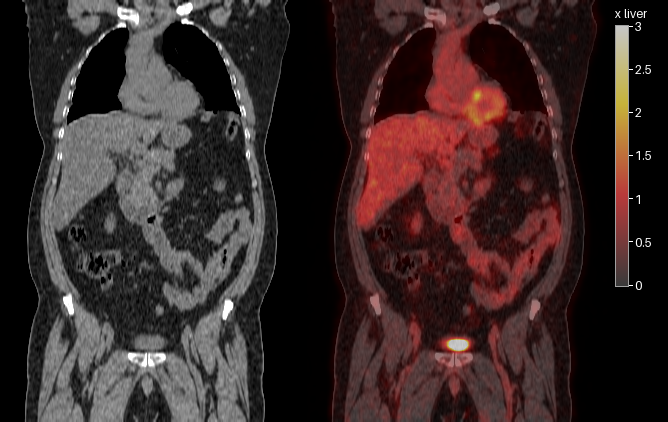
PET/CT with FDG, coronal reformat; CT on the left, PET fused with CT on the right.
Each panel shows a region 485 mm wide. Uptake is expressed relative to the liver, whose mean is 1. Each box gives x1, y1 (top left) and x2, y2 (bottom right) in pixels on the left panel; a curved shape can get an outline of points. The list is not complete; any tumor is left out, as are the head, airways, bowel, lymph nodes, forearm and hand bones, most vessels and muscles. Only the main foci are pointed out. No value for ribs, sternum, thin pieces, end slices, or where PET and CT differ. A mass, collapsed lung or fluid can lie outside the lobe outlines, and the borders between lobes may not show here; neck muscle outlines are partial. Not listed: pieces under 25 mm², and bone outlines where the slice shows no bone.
The plane lies in the middle of the trunk.
Structures:
- Urinary bladder: x1=133 y1=334 x2=163 y2=352; peak above 3 times the liver's mean, the top of the scale
- Right kidney: x1=106 y1=219 x2=112 y2=230
- Liver: x1=50 y1=109 x2=172 y2=230; here 1.0 times the whole liver's mean
- Left lower lobe: x1=206 y1=100 x2=239 y2=112
- Right lower lobe: x1=104 y1=109 x2=107 y2=112 and x1=67 y1=119 x2=71 y2=121
- Right middle lobe: x1=67 y1=75 x2=122 y2=118; mean uptake 0.2 times the liver's
- Left upper lobe: x1=163 y1=22 x2=235 y2=105; mean uptake 0.2 times the liver's
- Right upper lobe: x1=76 y1=28 x2=128 y2=83; mean uptake 0.2 times the liver's
- Pancreas: x1=132 y1=169 x2=154 y2=205 and x1=143 y1=147 x2=173 y2=171; mean uptake 0.6 times the liver's
- Stomach: x1=162 y1=125 x2=191 y2=149; mean uptake 0.7 times the liver's
- Left thyroid lobe: x1=150 y1=3 x2=159 y2=12
- Right thyroid lobe: x1=138 y1=3 x2=149 y2=12
- Myocardium: outline 168,81 190,81 191,84 194,84 200,102 189,118 163,118 158,112 155,103 162,103 168,113 188,113 194,102 194,97 188,87 176,87 171,93 164,93 164,84 167,84; mean uptake 1.0 times the liver's
- Right atrium: x1=117 y1=78 x2=148 y2=115; mean uptake 0.8 times the liver's
- Left ventricle: x1=156 y1=88 x2=193 y2=112; mean uptake 1.1 times the liver's
- Right ventricle: x1=148 y1=103 x2=158 y2=115
- Aorta: x1=126 y1=34 x2=154 y2=96; mean uptake 0.8 times the liver's
- Left external iliac or femoral artery: x1=185 y1=325 x2=191 y2=337
- Right external iliac artery: x1=102 y1=322 x2=109 y2=333
- Left external iliac or femoral vein: x1=182 y1=334 x2=189 y2=362
- Right external iliac or femoral vein: x1=105 y1=328 x2=112 y2=349
- Portal and splenic vein: x1=136 y1=159 x2=159 y2=174 and x1=117 y1=147 x2=126 y2=152
- Main pulmonary artery: x1=148 y1=56 x2=169 y2=83; mean uptake 0.8 times the liver's
- Left iliopsoas: x1=192 y1=303 x2=219 y2=371; mean uptake 0.2 times the liver's
- Right iliopsoas: x1=75 y1=309 x2=103 y2=371; mean uptake 0.3 times the liver's
- Left pubic bone near the pubic tubercle: x1=149 y1=353 x2=164 y2=365; mean uptake 0.5 times the liver's
- Left ilium: x1=222 y1=300 x2=232 y2=318
- Right pubic bone: x1=128 y1=353 x2=145 y2=365; mean uptake 0.5 times the liver's
- Right ilium: x1=64 y1=294 x2=73 y2=315
- Left clavicle: x1=177 y1=3 x2=191 y2=15
- Right clavicle: x1=118 y1=9 x2=138 y2=24
- Right ribs: x1=114 y1=22 x2=125 y2=27 and x1=99 y1=34 x2=103 y2=43 and x1=86 y1=47 x2=90 y2=55 and x1=78 y1=63 x2=82 y2=68 and x1=71 y1=78 x2=75 y2=83 and x1=69 y1=91 x2=72 y2=99 and x1=63 y1=106 x2=68 y2=115 and x1=59 y1=128 x2=63 y2=137 and x1=58 y1=153 x2=60 y2=158
- Left ribs: x1=182 y1=19 x2=192 y2=24 and x1=202 y1=28 x2=208 y2=37 and x1=216 y1=41 x2=221 y2=49 and x1=224 y1=59 x2=228 y2=65 and x1=231 y1=75 x2=235 y2=83 and x1=234 y1=91 x2=239 y2=99 and x1=240 y1=106 x2=245 y2=115 and x1=245 y1=128 x2=249 y2=140 and x1=247 y1=150 x2=249 y2=158
On PET there is increased uptake at x1=141 y1=341 x2=160 y2=349, in or next to the urinary bladder (peak above 3 times the liver's mean, the top of the scale).